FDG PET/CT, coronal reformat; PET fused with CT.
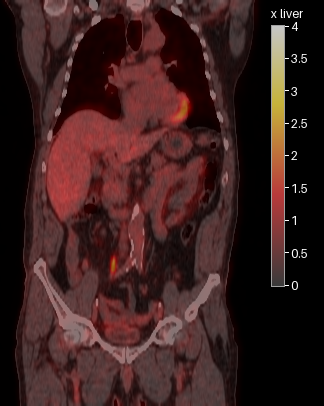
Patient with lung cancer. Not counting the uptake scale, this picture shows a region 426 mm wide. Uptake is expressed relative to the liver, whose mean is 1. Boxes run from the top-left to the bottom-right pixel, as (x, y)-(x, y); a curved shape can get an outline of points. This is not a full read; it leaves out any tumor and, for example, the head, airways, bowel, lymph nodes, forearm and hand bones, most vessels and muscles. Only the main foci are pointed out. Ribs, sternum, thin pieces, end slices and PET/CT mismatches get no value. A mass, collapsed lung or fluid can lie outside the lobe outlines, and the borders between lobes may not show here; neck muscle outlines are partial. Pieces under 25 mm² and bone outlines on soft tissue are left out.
The plane lies in the middle of the trunk.
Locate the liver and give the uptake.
At (46, 109)-(163, 221); here 1.0 times the whole liver's mean.
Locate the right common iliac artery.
At (115, 259)-(135, 277).
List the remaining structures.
Right atrium: (122, 94)-(143, 121); about 0.8 x liver
Pulmonary artery: (122, 59)-(159, 80); about 0.8 x liver
Right gluteus minimus: (41, 287)-(51, 324); about 0.4 x liver
Left clavicle: (177, 0)-(181, 2)
Vertebrae (parts of two levels): (126, 0)-(140, 5) and (131, 3)-(143, 11)
Lower lobe of the right lung: outline (88, 103) (89, 106) (99, 106) (100, 109) (120, 109) (120, 111) (117, 118) (109, 118) (104, 111) (98, 111) (97, 108) (78, 108) (77, 111) (71, 111) (70, 115) (63, 119) (58, 130) (53, 133) (62, 109) (72, 109) (73, 106) (87, 106)
Left external iliac vein: (155, 312)-(161, 321)
Gallbladder: (92, 166)-(101, 174)
Right femur: (64, 331)-(79, 346)
Left pelvic bone: outline (169, 315) (173, 315) (174, 319) (179, 319) (181, 322) (180, 327) (177, 328) (174, 334) (173, 343) (149, 343) (146, 349) (138, 352) (132, 361) (127, 361) (127, 347) (143, 347) (157, 327) (158, 322) (168, 319); about 0.4 x liver
Stomach with its contents: (161, 131)-(192, 158); about 0.5 x liver
Lower lobe of the left lung: (215, 125)-(219, 130)
Left iliopsoas muscle: (163, 281)-(204, 314) and (184, 334)-(201, 358); about 0.3 x liver
Left femur: (177, 334)-(181, 339)
Left common iliac artery: (135, 259)-(141, 271)
Right iliac artery: (93, 300)-(97, 308)
Right humerus: (44, 0)-(66, 15); about 0.4 x liver
Bladder: (106, 328)-(139, 346); up to 1.0 x liver
Right iliac bone, acetabulum and pubis: outline (39, 259) (44, 262) (44, 271) (50, 286) (55, 290) (55, 293) (66, 308) (73, 315) (78, 315) (79, 319) (86, 319) (87, 322) (91, 322) (103, 344) (109, 344) (110, 347) (121, 347) (124, 350) (124, 361) (119, 361) (111, 352) (103, 349) (99, 343) (92, 343) (91, 346) (79, 343) (74, 330) (68, 330) (67, 327) (62, 327) (59, 324) (56, 309) (48, 296) (46, 287) (34, 271) (34, 265); about 0.5 x liver
Right ribs: (92, 16)-(99, 24) and (76, 34)-(82, 43) and (73, 44)-(77, 52) and (68, 59)-(71, 65) and (65, 72)-(68, 80) and (62, 91)-(65, 96) and (55, 109)-(60, 118) and (48, 131)-(51, 140) and (42, 162)-(44, 171)
Left gluteus minimus: (207, 290)-(214, 302) and (203, 309)-(206, 314)
Aorta: (128, 203)-(144, 255) and (144, 31)-(165, 49); about 0.7 x liver
Portal or splenic vein: (103, 150)-(129, 174) and (146, 166)-(151, 174)
Right gluteus medius: (26, 284)-(39, 327); about 0.4 x liver
Right iliopsoas muscle: (52, 272)-(97, 318) and (50, 344)-(67, 364); about 0.4 x liver
Pancreas: (110, 175)-(126, 202) and (150, 153)-(165, 168); about 0.6 x liver
Upper lobe of the left lung: (156, 9)-(218, 127); about 0.3 x liver
Left atrium: (133, 78)-(172, 118); about 0.8 x liver
Middle lobe of the right lung: (62, 78)-(120, 108); about 0.3 x liver
Left iliac artery: (158, 303)-(162, 311)
Left ventricle: (163, 97)-(177, 118)
Left iliac bone: outline (210, 275) (218, 275) (219, 283) (216, 286) (212, 286) (206, 299) (199, 303) (195, 318) (187, 321) (185, 312) (192, 303) (199, 299); about 0.4 x liver
Right external iliac vein: (92, 309)-(96, 321)
Heart muscle: (161, 94)-(186, 127); about 1.4 x liver
Left ribs: (171, 3)-(180, 15) and (191, 25)-(198, 33) and (201, 41)-(205, 46) and (204, 53)-(207, 61) and (205, 72)-(209, 80) and (210, 91)-(214, 99) and (217, 112)-(222, 121) and (223, 141)-(227, 149) and (222, 172)-(227, 183)
IVC: (121, 116)-(145, 136) and (119, 222)-(126, 255); about 0.6 x liver
Upper lobe of the right lung: (69, 16)-(124, 83); about 0.3 x liver
Right clavicle: (89, 0)-(96, 8)
There is also increased uptake at (111, 262)-(114, 271) (up to 2.3 x liver), outside the named organs.